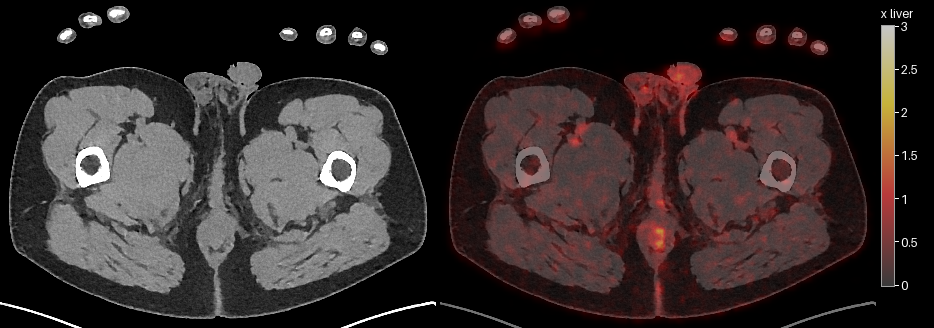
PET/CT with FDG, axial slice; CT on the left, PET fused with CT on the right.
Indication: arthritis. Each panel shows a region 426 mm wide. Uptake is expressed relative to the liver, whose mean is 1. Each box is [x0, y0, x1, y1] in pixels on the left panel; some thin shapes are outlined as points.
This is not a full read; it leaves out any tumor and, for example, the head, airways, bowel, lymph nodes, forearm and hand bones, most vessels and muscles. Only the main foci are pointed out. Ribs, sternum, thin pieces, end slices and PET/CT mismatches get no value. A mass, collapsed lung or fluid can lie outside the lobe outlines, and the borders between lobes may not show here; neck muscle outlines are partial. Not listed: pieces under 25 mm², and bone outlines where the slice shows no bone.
Upper thighs.
On this slice:
Left gluteus maximus: [256, 204, 384, 286]; mean uptake 0.2 times the liver's
Right gluteus maximus: [50, 204, 179, 288]; mean uptake 0.2 times the liver's
Left femur: [320, 149, 356, 191]; mean uptake 0.3 times the liver's
Right femur: [76, 145, 110, 187]; mean uptake 0.3 times the liver's